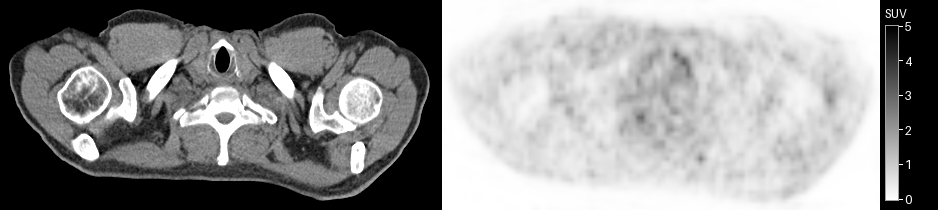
18F-FDG PET/CT, axial slice; left: CT; right: PET, darker meaning more uptake.
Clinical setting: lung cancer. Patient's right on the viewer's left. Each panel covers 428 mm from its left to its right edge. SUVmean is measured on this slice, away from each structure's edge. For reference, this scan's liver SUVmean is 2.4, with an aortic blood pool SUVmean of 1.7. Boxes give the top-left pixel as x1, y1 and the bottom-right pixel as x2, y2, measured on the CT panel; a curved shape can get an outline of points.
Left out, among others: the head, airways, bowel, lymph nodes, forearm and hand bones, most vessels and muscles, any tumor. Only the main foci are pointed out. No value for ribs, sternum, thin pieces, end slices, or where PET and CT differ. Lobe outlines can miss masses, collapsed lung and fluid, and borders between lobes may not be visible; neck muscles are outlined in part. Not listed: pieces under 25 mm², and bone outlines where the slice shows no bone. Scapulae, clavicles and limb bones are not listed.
Level of the lower cervical spine.
On this slice:
- Left deep back muscles (part): x1=231 y1=128 x2=265 y2=159; SUVmean about 1.1
- Right deep back muscles (part): x1=185 y1=126 x2=216 y2=156; SUVmean about 1.2
- Vertebrae (parts of two levels): x1=213 y1=88 x2=222 y2=95 and outline 234,100 239,100 245,111 262,117 264,122 245,122 234,128 225,142 227,161 219,164 222,152 219,131 207,121 182,125 180,119 185,113 207,108 211,102 219,105; SUVmean about 1.6
- Right rib: x1=197 y1=98 x2=205 y2=104 and x1=176 y1=109 x2=182 y2=116
- Left rib: x1=245 y1=97 x2=276 y2=122